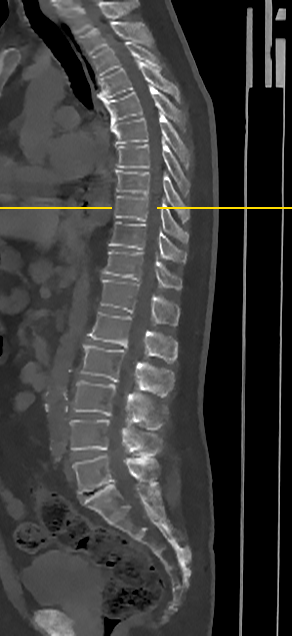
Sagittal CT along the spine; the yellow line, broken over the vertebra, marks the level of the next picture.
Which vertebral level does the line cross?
The line runs through the body of T9.
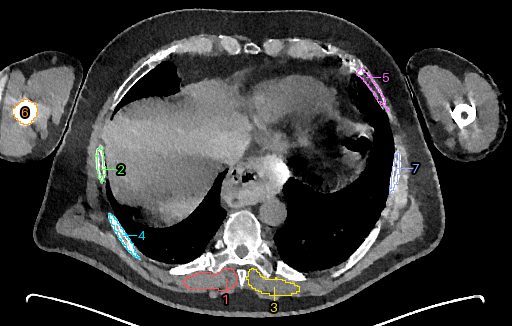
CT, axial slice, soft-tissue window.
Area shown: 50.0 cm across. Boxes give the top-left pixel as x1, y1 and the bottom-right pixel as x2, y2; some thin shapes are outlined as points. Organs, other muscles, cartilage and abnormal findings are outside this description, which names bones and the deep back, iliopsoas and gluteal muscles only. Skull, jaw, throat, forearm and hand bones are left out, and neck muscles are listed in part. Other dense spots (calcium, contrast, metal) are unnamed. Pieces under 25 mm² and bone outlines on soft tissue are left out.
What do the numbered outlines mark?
1: right deep back muscles
2: right 7th rib
3: left deep back muscles
4: right 8th rib
5: left 6th rib
6: right humerus
7: left 7th rib
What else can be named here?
Part of T8: x1=238 y1=271 x2=244 y2=286
T9 vertebra: x1=209 y1=211 x2=272 y2=276
Left 8th rib: outline 378,226 376,238 368,246 364,255 350,267 341,271 339,275 332,276 345,267 352,254
Left 9th rib: x1=276 y1=262 x2=306 y2=280 and x1=261 y1=244 x2=272 y2=261
Right 6th rib: outline 151,57 154,57 150,63 153,67 137,79 114,105 115,95 121,85
Right 9th rib: x1=170 y1=251 x2=215 y2=274 and x1=218 y1=241 x2=223 y2=248
Sternum: x1=245 y1=44 x2=258 y2=52
Left humerus: x1=453 y1=102 x2=475 y2=126